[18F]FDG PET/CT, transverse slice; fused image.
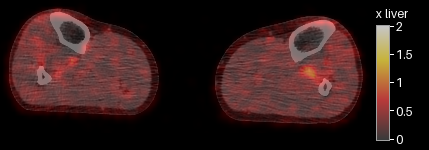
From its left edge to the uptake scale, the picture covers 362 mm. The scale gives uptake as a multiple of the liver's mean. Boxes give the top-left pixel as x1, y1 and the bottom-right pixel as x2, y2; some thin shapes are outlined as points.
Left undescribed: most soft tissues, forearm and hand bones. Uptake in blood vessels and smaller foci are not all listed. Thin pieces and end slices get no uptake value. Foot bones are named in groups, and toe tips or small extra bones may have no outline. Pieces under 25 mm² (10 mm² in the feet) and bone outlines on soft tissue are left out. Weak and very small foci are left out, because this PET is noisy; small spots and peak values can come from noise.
The slice passes through the lower legs.
Structures:
- Left fibula: x1=318 y1=79 x2=331 y2=95
- Right fibula: x1=37 y1=66 x2=50 y2=84
- Left tibia: x1=289 y1=20 x2=334 y2=61; mean uptake 0.1 times the liver's
- Right tibia: x1=50 y1=12 x2=89 y2=53; mean uptake 0.1 times the liver's